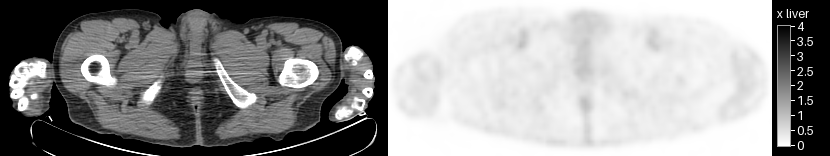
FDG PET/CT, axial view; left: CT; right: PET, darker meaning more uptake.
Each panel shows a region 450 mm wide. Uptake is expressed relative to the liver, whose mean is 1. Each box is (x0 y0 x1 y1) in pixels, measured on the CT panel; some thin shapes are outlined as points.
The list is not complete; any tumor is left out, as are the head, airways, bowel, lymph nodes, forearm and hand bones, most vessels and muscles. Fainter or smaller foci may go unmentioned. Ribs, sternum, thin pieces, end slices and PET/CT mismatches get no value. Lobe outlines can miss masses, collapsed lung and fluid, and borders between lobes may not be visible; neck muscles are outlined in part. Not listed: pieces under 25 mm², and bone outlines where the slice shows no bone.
Pelvic level.
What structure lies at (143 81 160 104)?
Right inferior pubic (ischiopubic) ramus and ischium.
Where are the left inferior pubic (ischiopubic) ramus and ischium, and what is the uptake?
Outline 215,58 234,83 254,94 254,102 246,107 239,107 233,102 216,72; mean uptake 0.5 times the liver's.
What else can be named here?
Left femur: (280 58 319 88); mean uptake 0.2 times the liver's
Right femur: (81 55 116 87); mean uptake 0.3 times the liver's
Right gluteus maximus: (89 96 176 137); mean uptake 0.3 times the liver's
Left gluteus maximus: (219 96 300 138); mean uptake 0.3 times the liver's
Left iliopsoas: (274 47 291 61)